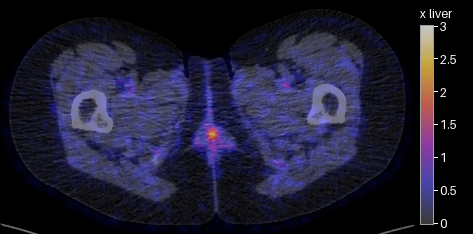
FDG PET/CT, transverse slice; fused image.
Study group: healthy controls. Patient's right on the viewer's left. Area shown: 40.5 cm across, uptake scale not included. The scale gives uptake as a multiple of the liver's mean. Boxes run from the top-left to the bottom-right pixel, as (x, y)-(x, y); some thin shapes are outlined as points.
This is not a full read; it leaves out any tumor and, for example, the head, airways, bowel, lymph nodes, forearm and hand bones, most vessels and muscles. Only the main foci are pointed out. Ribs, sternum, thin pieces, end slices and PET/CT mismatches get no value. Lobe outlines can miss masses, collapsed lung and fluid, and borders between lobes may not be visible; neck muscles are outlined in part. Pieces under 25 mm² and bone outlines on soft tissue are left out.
Upper thighs.
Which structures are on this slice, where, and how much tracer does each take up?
| Structure | Location | Uptake |
|---|---|---|
| left gluteus maximus | (260, 130)-(354, 196) | about 0.3 x liver |
| right gluteus maximus | outline (67, 136) (78, 137) (116, 167) (165, 180) (171, 185) (171, 192) (163, 198) (150, 198) (78, 169) (64, 152) | about 0.3 x liver |
| left femur | (307, 83)-(346, 125) | about 0.2 x liver |
| right femur | (71, 89)-(112, 132) | about 0.2 x liver |